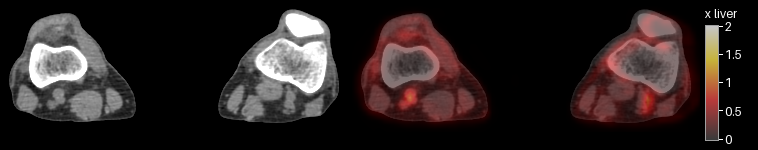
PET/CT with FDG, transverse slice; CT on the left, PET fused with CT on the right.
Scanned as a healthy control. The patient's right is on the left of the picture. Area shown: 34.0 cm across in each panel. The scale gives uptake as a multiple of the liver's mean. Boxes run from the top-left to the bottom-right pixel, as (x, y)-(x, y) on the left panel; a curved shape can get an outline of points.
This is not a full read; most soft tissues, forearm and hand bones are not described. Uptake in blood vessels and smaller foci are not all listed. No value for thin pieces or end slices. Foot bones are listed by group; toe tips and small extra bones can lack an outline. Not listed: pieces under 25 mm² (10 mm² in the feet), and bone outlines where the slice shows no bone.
Thighs.
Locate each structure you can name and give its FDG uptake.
Left femur, (254, 38)-(326, 92), mean uptake 0.1 times the liver's. Right femur, (29, 43)-(87, 86), mean uptake 0.1 times the liver's. Left patella, (286, 13)-(323, 36), mean uptake 0.2 times the liver's.